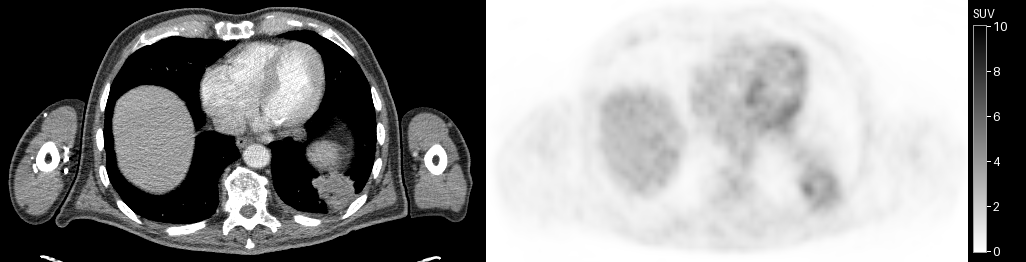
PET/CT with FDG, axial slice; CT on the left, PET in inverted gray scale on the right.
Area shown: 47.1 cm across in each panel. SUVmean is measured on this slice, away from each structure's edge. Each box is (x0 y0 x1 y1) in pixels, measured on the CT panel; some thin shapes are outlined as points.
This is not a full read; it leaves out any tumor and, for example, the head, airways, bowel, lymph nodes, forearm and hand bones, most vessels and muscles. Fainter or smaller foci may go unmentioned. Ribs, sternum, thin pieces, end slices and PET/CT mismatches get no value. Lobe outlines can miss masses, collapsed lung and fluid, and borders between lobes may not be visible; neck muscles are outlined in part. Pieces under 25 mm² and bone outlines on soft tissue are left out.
Level of the lung bases and upper abdomen.
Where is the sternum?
At (222 23 251 38).
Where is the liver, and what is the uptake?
At (112 84 195 193); SUVmean 2.5.
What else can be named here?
Spleen: (308 141 338 170)
Right lower lobe: outline 111,101 110,136 116,171 132,188 143,194 161,197 182,185 193,163 197,137 203,132 233,137 239,154 219,174 216,181 218,203 210,216 198,222 160,222 136,213 122,199 106,170 103,129 106,103 and (188 103 204 128); SUVmean 0.6, well below the liver
Right middle lobe: (108 37 235 105); SUVmean 0.4, well below the liver
Left deep back muscles: (254 221 302 245); SUVmean 1.1
Myocardium: outline 296,40 312,44 322,55 324,91 310,119 298,130 282,134 271,126 282,126 295,120 313,94 317,76 313,55 301,46 286,51 276,66 259,116 253,110 251,100 269,58 283,44; SUVmean 3.1, above the liver
Right humerus: (35 141 59 172); SUVmean 0.7
Right ribs: (136 35 151 46) and (100 83 108 108) and (97 129 102 150) and (100 166 108 185) and (117 200 139 222) and (166 222 205 234)
Left ribs: (323 29 352 54) and (371 87 379 108) and (377 123 384 143) and (373 158 381 177) and (343 195 365 217) and (294 216 319 225)
Aorta: (243 144 270 168); SUVmean 2.4, similar to the liver
Inferior vena cava: (213 121 238 134)
Right deep back muscles: (202 226 244 247); SUVmean 1.0
Left humerus: (425 144 446 174); SUVmean 0.8
Vertebrae (parts of two levels): (223 167 278 233) and (248 240 253 247); SUVmean 1.9
Right atrium: (199 67 250 131); SUVmean 2.2, similar to the liver
Right ventricle: (217 41 284 102); SUVmean 1.9, below the liver
Left upper lobe: outline 293,31 315,32 347,52 369,84 370,96 343,93 323,100 326,91 323,55 312,43 285,36 286,32; SUVmean 0.4, well below the liver
Left ventricle: (260 47 316 125); SUVmean 2.9, above the liver
Left lower lobe: (271 94 376 213); SUVmean 0.5, well below the liver
A focus of increased uptake lies in the chest, left of the midline, next to the left lower lobe, at (318 184 325 194); peak SUV 4.7 in this picture.